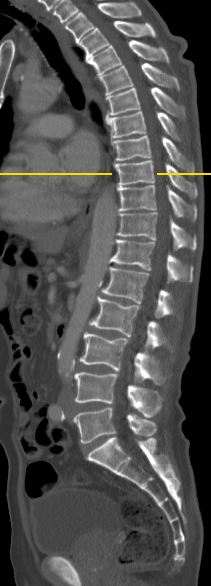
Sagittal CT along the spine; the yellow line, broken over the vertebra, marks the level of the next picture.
The line crosses the T9 vertebral body.
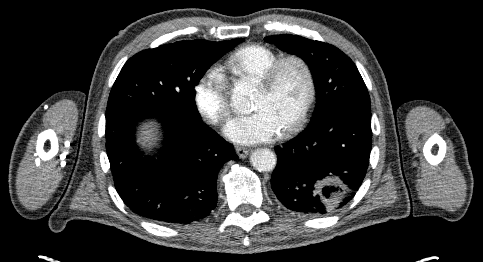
CT, axial slice, soft-tissue window.
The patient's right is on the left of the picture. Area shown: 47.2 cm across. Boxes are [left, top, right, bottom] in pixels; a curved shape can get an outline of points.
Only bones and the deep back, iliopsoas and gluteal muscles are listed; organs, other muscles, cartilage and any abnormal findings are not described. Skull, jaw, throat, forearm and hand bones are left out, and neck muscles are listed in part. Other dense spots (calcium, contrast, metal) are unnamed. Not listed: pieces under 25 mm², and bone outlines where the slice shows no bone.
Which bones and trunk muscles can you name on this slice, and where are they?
| Structure | Location |
|---|---|
| part of T8 | [244, 237, 248, 243] |
| T9 vertebra | [223, 164, 262, 208] and [220, 212, 268, 231] |
| left 4th rib | [307, 32, 322, 40] |
| left 5th rib | [357, 63, 371, 88] |
| left 6th rib | [372, 114, 379, 134] |
| left 7th rib | [371, 147, 377, 166] |
| left 8th rib | [352, 180, 370, 207] |
| left 9th rib | [306, 217, 337, 227] |
| right 4th rib | [150, 37, 163, 46] |
| right 5th rib | [109, 57, 126, 85] |
| right 6th rib | [98, 115, 105, 136] |
| right 7th rib | [100, 152, 109, 171] |
| right 8th rib | [109, 188, 125, 213] |
| right 9th rib | [143, 223, 176, 236] |
| sternum | [216, 25, 250, 38] |
| left humerus | [423, 134, 445, 165] |
| right humerus | [35, 129, 58, 163] |
| left deep back muscles | [252, 220, 297, 242] |
| right deep back muscles | [195, 226, 242, 245] |